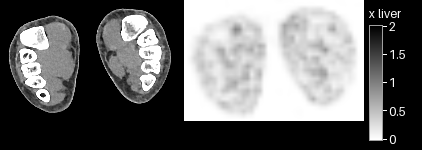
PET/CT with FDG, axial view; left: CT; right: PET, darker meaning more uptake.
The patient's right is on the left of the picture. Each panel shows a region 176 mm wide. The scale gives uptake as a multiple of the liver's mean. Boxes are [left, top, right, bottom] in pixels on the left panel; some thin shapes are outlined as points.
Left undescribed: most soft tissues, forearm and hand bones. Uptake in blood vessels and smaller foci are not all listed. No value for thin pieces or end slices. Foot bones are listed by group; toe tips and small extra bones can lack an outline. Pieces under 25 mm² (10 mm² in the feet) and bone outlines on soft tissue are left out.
Ankle or foot level.
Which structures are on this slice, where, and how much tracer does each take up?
The left metatarsal bones are at [122, 14, 161, 90], mean uptake 0.2 times the liver's. Right metatarsal bones, [19, 25, 49, 101], mean uptake 0.2 times the liver's.